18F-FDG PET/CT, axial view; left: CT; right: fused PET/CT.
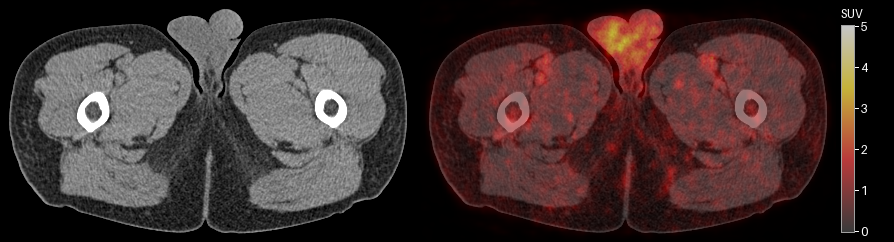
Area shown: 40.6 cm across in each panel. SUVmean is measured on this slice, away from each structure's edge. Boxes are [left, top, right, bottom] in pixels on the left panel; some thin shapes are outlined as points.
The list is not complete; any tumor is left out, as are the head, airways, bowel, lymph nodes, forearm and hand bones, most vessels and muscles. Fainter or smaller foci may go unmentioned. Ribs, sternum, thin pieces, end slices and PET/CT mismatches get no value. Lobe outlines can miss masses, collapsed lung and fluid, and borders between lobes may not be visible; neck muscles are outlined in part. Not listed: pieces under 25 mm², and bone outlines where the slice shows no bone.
Level of the upper thighs, below the pelvic bones.
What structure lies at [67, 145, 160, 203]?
Right gluteus maximus, SUVmean 0.6.
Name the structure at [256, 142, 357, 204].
Left gluteus maximus, SUVmean 0.6.
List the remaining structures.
Right femur: [77, 92, 108, 131]; SUVmean 1.0
Left femur: [315, 89, 346, 127]; SUVmean 0.8